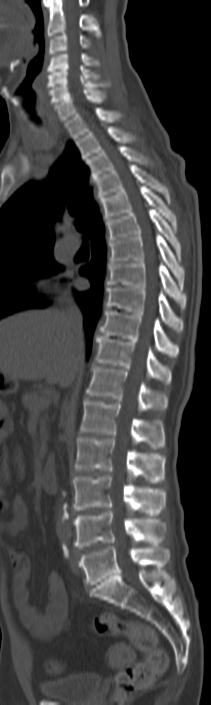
Sagittal CT following the curve of the spine, bone window.
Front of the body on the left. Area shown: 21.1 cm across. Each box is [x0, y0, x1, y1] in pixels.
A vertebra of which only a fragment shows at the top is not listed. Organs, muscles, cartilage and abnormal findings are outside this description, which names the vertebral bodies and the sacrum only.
Vertebral levels from the top down:
C2: [47, 0, 65, 35] (only partly shown)
C3: [50, 36, 66, 50]
C4: [50, 55, 68, 68]
C5: [48, 72, 66, 85]
C6: [51, 86, 68, 101]
C7: [59, 99, 74, 117]
T1: [66, 118, 85, 136]
T2: [78, 135, 99, 155]
T3: [90, 155, 110, 173]
T4: [98, 173, 120, 194]
T5: [104, 193, 130, 215]
T6: [108, 216, 139, 238]
T7: [111, 237, 144, 260]
T8: [111, 264, 145, 287]
T9: [108, 288, 145, 312]
T10: [104, 312, 141, 339]
T11: [98, 337, 133, 365]
T12: [89, 367, 125, 398]
L1: [81, 402, 118, 434]
L2: [77, 438, 113, 467]
L3: [74, 477, 110, 509]
L4: [76, 513, 113, 545]
L5: [81, 548, 118, 583]
Sacrum and coccyx: [90, 570, 189, 671]